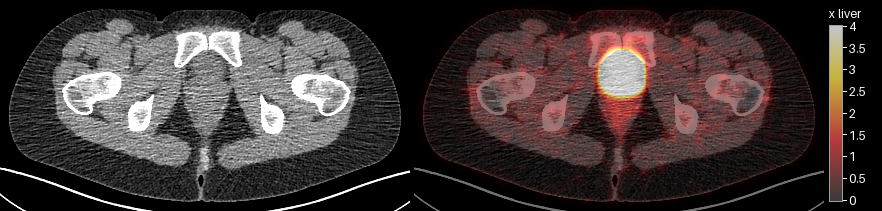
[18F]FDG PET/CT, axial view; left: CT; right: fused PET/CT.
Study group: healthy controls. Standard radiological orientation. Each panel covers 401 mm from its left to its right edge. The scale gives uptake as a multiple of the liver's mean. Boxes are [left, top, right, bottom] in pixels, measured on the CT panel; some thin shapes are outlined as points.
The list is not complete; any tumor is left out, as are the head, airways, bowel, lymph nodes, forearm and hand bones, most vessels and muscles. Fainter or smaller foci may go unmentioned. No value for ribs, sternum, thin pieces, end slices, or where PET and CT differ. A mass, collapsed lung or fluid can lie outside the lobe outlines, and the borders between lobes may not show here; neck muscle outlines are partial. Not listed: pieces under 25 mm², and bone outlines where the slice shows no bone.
Pelvic level.
Structures:
Bladder: [192, 53, 223, 75]; peak above the display maximum of 4 x liver
Left gluteus maximus: [222, 119, 342, 168]; about 0.3 x liver
Right gluteus maximus: [65, 114, 185, 164]; about 0.3 x liver
Left iliopsoas muscle: [285, 46, 311, 68]; about 0.4 x liver
Right iliopsoas muscle: [101, 42, 131, 65]; about 0.3 x liver
Left pubis: [209, 31, 241, 67]; about 1.1 x liver
Left ischium: [260, 96, 284, 133]; about 0.7 x liver
Right pubis: [174, 31, 205, 67]; about 0.9 x liver
Right ischium: [128, 96, 153, 131]; about 0.6 x liver
Coccyx or lowest sacrum: [202, 149, 207, 168]
Left femur: [291, 73, 349, 115]; about 0.4 x liver
Right femur: [62, 71, 121, 114]; about 0.4 x liver
Increased uptake in or close to the bladder lies at [183, 47, 232, 99]; peak above the display maximum of 4 x liver. The bladder's area of uptake on PET is larger than its outline on the CT.